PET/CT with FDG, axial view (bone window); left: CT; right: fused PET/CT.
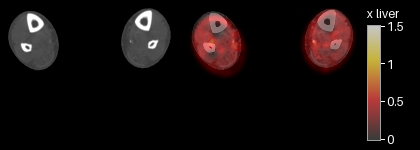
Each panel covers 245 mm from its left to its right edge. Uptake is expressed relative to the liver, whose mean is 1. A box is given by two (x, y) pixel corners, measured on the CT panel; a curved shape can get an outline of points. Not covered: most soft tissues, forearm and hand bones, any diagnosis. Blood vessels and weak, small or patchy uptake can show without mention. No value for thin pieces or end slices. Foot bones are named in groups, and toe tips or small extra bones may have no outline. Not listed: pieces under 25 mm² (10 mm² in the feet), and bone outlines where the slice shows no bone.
Lower legs.
| Structure | Location | Uptake |
|---|---|---|
| left fibula | (147, 39)-(158, 49) | - |
| right fibula | (20, 42)-(31, 52) | - |
| left tibia | (135, 10)-(152, 31) | about 0.1 x liver |
| right tibia | (26, 12)-(43, 33) | about 0.2 x liver |